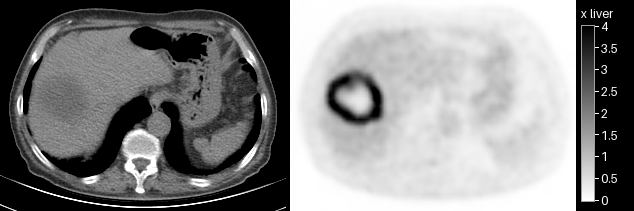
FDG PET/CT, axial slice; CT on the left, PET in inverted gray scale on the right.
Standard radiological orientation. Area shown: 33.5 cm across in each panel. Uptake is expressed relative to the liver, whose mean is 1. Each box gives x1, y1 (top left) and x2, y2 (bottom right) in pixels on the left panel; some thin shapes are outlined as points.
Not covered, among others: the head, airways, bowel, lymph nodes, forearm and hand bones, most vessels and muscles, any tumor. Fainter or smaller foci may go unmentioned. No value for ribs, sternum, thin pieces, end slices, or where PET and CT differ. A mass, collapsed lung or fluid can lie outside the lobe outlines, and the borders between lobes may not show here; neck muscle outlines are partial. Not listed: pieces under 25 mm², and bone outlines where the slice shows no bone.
Lower chest and upper abdomen.
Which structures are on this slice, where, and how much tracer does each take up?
The liver is at outline 119,27 133,27 128,40 136,47 162,58 172,68 172,80 168,83 142,85 132,96 126,92 116,94 113,98 113,111 99,139 91,148 64,154 50,152 43,147 33,129 29,108 31,95 34,114 46,126 55,130 87,129 94,125 101,112 89,71 78,64 67,63 42,70 33,84 43,58 66,35, mean uptake on this slice 0.9 times the whole liver's mean. Left lower lobe at outline 257,94 260,103 258,135 249,151 236,162 208,174 183,172 171,165 164,148 171,130 171,118 165,112 164,104 172,104 176,108 182,149 188,163 197,170 211,170 226,161 246,142 255,125. Right lower lobe, outline 137,98 144,99 149,104 150,111 124,132 113,160 105,169 91,175 75,175 61,169 46,156 45,154 65,161 78,158 81,161 91,161 104,145 116,114 and x1=23 y1=61 x2=39 y2=110, mean uptake 0.4 times the liver's. Left upper lobe at x1=243 y1=65 x2=255 y2=75. Spleen, x1=193 y1=121 x2=247 y2=162, mean uptake 0.7 times the liver's. Stomach, x1=129 y1=26 x2=220 y2=126, mean uptake 0.7 times the liver's. The aorta is at x1=147 y1=112 x2=170 y2=137, mean uptake 0.8 times the liver's. Inferior vena cava at x1=114 y1=93 x2=128 y2=103. Left deep back muscles x1=145 y1=174 x2=186 y2=191: mean uptake 0.3 times the liver's. The right deep back muscles are at x1=100 y1=172 x2=134 y2=189, mean uptake 0.4 times the liver's. Vertebrae (parts of two levels): outline 138,130 144,131 157,140 159,154 155,161 156,171 147,168 151,161 144,156 156,150 152,141 141,135 140,137 134,136 126,147 124,144 127,136 and x1=125 y1=149 x2=139 y2=167 and outline 127,168 133,169 138,173 148,170 152,172 143,179 141,183 142,192 136,191 137,180 131,172 126,170. Right ribs at x1=32 y1=54 x2=36 y2=60 and x1=17 y1=95 x2=22 y2=114 and x1=32 y1=144 x2=49 y2=165 and x1=82 y1=176 x2=97 y2=183. The left ribs are at x1=246 y1=52 x2=254 y2=64 and x1=261 y1=95 x2=266 y2=116 and x1=240 y1=145 x2=256 y2=167 and x1=190 y1=179 x2=209 y2=185.
An area of increased uptake lies in the lower chest or upper abdomen, right of the midline, covering x1=36 y1=71 x2=93 y2=125; peak over 4 x liver, where the scale ends.